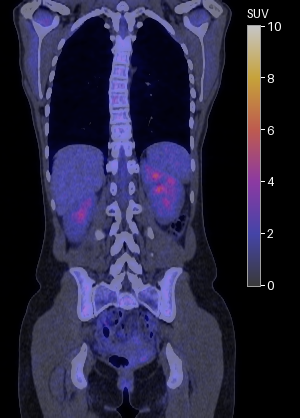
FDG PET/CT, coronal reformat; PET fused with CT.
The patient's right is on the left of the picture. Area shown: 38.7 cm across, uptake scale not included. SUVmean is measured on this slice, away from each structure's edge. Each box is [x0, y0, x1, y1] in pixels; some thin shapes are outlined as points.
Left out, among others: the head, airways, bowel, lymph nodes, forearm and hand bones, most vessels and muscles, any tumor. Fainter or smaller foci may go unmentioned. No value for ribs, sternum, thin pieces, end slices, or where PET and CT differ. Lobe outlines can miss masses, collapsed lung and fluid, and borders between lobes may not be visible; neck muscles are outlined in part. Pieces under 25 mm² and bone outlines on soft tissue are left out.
The plane lies in the back part of the trunk.
On this slice:
Left kidney: [146, 174, 184, 222]; SUVmean 2.4
Right kidney: [63, 202, 84, 235]; SUVmean 2.0
Liver: [52, 144, 102, 215]; SUVmean 1.7
Left lower lobe: [130, 58, 189, 156]; SUVmean 0.4
Right lower lobe: [48, 58, 111, 164]; SUVmean 0.4
Left upper lobe: [132, 19, 187, 81]; SUVmean 0.4
Right upper lobe: [56, 19, 111, 74]; SUVmean 0.4
Spleen: [146, 142, 189, 183]; SUVmean 2.0
Aorta: [133, 67, 135, 72]
Left deep back muscles: [138, 249, 152, 269] and [127, 0, 141, 8] and [140, 238, 145, 241]
Right deep back muscles: [101, 0, 117, 8] and [99, 259, 107, 269]; SUVmean 0.9
Left gluteus maximus: [181, 311, 221, 417]; SUVmean 0.4
Right gluteus maximus: [32, 309, 70, 417]; SUVmean 0.4
Left gluteus medius: [176, 274, 194, 320]; SUVmean 0.5
Right gluteus medius: [56, 272, 76, 323]; SUVmean 0.5
Left ilium: [158, 266, 180, 321]; SUVmean 2.0
Left ischium: [166, 343, 182, 387]; SUVmean 1.3
Right ilium: [70, 266, 92, 320]; SUVmean 2.0
Right ischium: [71, 343, 86, 387]; SUVmean 1.3
Sacrum: [91, 281, 160, 316]; SUVmean 1.8
Left clavicle: [175, 0, 199, 12]; SUVmean 0.8
Right clavicle: [43, 0, 68, 14]; SUVmean 0.8
Left scapula: outline 187,11 187,18 191,24 195,24 196,26 198,26 199,24 201,24 202,22 207,22 207,25 206,26 206,31 204,32 202,36 202,51 203,52 203,72 202,73 202,89 201,90 201,98 200,100 199,98 200,96 200,81 201,80 201,77 202,76 202,69 203,68 203,58 202,57 202,47 200,44 200,39 199,37 195,35 194,33 192,33 191,31 189,31 188,28 186,27 184,23 184,21 183,20 183,13 186,13 and [203, 0, 221, 18]; SUVmean 0.8
Right scapula: outline 56,13 58,15 56,25 42,37 39,45 40,98 38,91 39,41 32,21 40,24 50,24 and [21, 0, 39, 18]; SUVmean 0.8
Vertebrae (parts of 17 levels): [117, 2, 127, 10] and [101, 7, 119, 21] and [124, 7, 143, 21] and [113, 21, 118, 31] and [128, 22, 133, 31] and [114, 37, 131, 50] and [112, 51, 128, 65] and [110, 66, 127, 78] and [108, 79, 126, 93] and [108, 94, 128, 108] and [109, 109, 130, 123] and [111, 124, 130, 141] and [111, 142, 119, 156] and [122, 142, 131, 155] and [109, 159, 117, 173] and [127, 159, 133, 171] and [110, 182, 114, 194] and [129, 182, 133, 194] and [126, 199, 141, 228] and [106, 201, 121, 228] and [132, 221, 136, 231] and [109, 223, 114, 233] and [148, 229, 152, 237] and [95, 231, 102, 239] and [114, 232, 133, 252] and [110, 246, 113, 254] and [136, 246, 138, 252] and [114, 253, 136, 273] and [109, 264, 124, 282] and [137, 264, 141, 273] and [126, 272, 136, 284]; SUVmean 1.9
Right ribs: outline 95,9 100,9 100,14 90,16 86,20 82,21 79,25 77,25 74,29 71,29 73,27 73,24 78,19 81,19 85,15 88,15 and [104, 24, 109, 27] and [110, 34, 114, 40] and [57, 39, 64, 48] and [52, 56, 56, 65] and [49, 71, 53, 81] and [46, 88, 51, 98] and [45, 105, 48, 115] and [45, 124, 48, 134] and [108, 142, 110, 147] and [45, 144, 48, 156] and [106, 163, 110, 171] and [46, 171, 49, 179] and [51, 199, 53, 207]
Left ribs: outline 145,9 154,13 162,21 165,21 170,26 173,33 170,33 169,30 164,27 160,21 155,20 151,16 145,14 and [136, 22, 141, 27] and [131, 34, 135, 40] and [181, 45, 186, 53] and [187, 60, 191, 68] and [189, 75, 193, 83] and [190, 88, 194, 96] and [190, 101, 194, 111] and [189, 118, 192, 128] and [189, 137, 192, 147] and [191, 159, 194, 170] and [134, 165, 138, 171] and [190, 191, 192, 201]
On PET there is increased uptake at [152, 172, 158, 179], [156, 186, 163, 192] and [168, 180, 171, 183], in or next to the left kidney (brightest of these: peak SUV 5.1 in this picture). Increased uptake in or close to the right kidney lies at [78, 212, 82, 216]; peak SUV 4.5 in this picture.
There is a focus of increased uptake at the level of the lower neck or upper chest, 12 cm right of the midline, next to the right scapula (peak SUV 2.6 in this picture), at [45, 19, 47, 21].